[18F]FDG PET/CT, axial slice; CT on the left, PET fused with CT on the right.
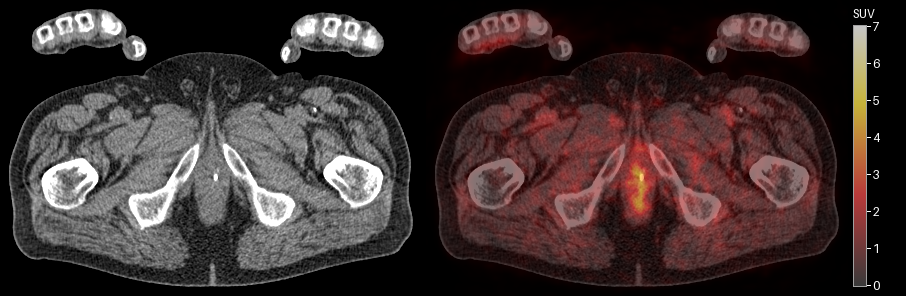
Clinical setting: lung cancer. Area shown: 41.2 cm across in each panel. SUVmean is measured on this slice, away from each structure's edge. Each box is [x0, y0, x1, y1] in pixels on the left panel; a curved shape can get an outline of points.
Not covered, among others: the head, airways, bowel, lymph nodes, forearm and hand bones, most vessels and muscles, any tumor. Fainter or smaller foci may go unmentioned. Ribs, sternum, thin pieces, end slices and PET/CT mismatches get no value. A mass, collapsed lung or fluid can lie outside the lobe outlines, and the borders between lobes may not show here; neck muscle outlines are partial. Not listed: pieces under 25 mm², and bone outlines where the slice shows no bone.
Pelvis.
On this slice:
- Left gluteus maximus: [239, 211, 383, 268]; SUVmean 0.8
- Right gluteus maximus: [38, 212, 185, 267]; SUVmean 0.7
- Left iliopsoas: [316, 129, 340, 156]; SUVmean 0.8
- Right iliopsoas: [82, 143, 97, 156]
- Left inferior pubic (ischiopubic) ramus and ischium: outline 223,141 237,152 259,188 291,198 294,207 285,221 272,227 259,219 246,189 227,164 221,147; SUVmean 1.1
- Right inferior pubic (ischiopubic) ramus and ischium: outline 195,145 198,145 198,153 194,167 174,192 165,217 158,224 141,228 130,208 129,198 162,189 184,154; SUVmean 0.9
- Left femur: [323, 156, 382, 207]; SUVmean 0.7
- Right femur: [41, 158, 97, 209]; SUVmean 0.5
Further areas of uptake in the abdomen or pelvis: [209, 169, 215, 186]; peak SUV 4.5 in this picture.